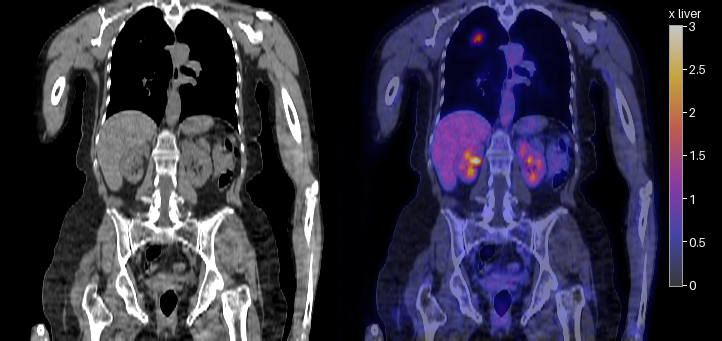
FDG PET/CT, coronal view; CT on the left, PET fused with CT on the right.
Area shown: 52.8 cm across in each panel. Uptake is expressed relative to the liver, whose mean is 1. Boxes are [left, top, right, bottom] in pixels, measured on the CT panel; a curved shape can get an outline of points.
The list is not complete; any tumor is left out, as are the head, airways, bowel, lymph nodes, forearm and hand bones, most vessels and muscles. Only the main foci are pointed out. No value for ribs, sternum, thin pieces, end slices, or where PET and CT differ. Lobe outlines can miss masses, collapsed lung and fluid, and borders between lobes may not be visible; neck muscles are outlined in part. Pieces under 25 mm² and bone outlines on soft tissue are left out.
The plane lies in the middle of the trunk.
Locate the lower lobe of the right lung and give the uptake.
At [106, 53, 172, 124]; about 0.3 x liver.
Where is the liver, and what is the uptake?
At [98, 109, 156, 190]; here 1.0 times the whole liver's mean.
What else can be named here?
Right gluteus maximus: [76, 250, 93, 293]
Aorta: [165, 91, 180, 124] and [174, 44, 189, 65]; about 0.7 x liver
Right humerus: [51, 78, 64, 105]
Right scapula: outline 99,9 103,9 103,15 106,19 111,19 112,16 117,16 118,13 123,13 123,15 121,18 113,18 110,24 105,25 99,46 97,43 93,46 92,41 96,41 99,37 102,24
Left kidney: [181, 141, 211, 187]; about 1.2 x liver
Right femur: [83, 285, 111, 340]; about 0.3 x liver
Middle lobe of the right lung: [111, 75, 116, 77]
Right ribs: [139, 3, 152, 8] and [120, 22, 124, 30] and [111, 38, 114, 46] and [109, 53, 110, 58] and [107, 63, 110, 71] and [107, 78, 110, 90] and [106, 97, 109, 105] and [102, 113, 105, 124] and [95, 135, 97, 143] and [94, 160, 96, 165]
Left iliac bone, acetabulum and ischium: outline 225,206 228,206 229,210 233,210 232,215 227,215 220,222 212,241 215,268 219,272 223,284 222,287 215,291 215,296 210,300 206,309 199,312 191,324 187,324 189,313 196,309 199,291 206,271 205,260 199,252 200,222 212,219 221,210 224,210; about 0.4 x liver
Right psoas muscle: [137, 160, 152, 196]
Right paraspinal muscles: [158, 0, 169, 2]
Upper lobe of the left lung: [177, 9, 236, 80]; about 0.2 x liver
Pancreas: [198, 141, 209, 149]
Vertebrae (parts of 9 levels): [171, 0, 179, 5] and outline 155,0 160,0 165,6 170,6 168,9 169,16 180,15 178,6 187,6 188,3 193,3 193,5 187,9 187,12 182,13 180,21 175,21 174,18 168,18 166,21 164,9 158,8 155,5 and [167, 22, 176, 30] and [162, 131, 168, 134] and [153, 135, 178, 152] and [154, 156, 177, 174] and [169, 172, 176, 184] and [154, 175, 158, 187] and [142, 191, 160, 209] and [169, 191, 183, 205] and outline 151,203 152,209 156,210 156,212 158,213 157,218 150,218 149,215 141,215 140,218 138,213 148,213 and [169, 203, 182, 218] and [184, 213, 190, 221]; about 0.6 x liver
Upper lobe of the right lung: [111, 6, 173, 74]; about 0.2 x liver away from the focus
Left scapula: [238, 22, 262, 43] and [257, 13, 270, 21]; about 0.4 x liver
Right kidney: [120, 144, 149, 184]; about 1.3 x liver
Right iliac bone, acetabulum and ischium: outline 106,210 116,210 122,219 127,219 127,240 130,256 127,257 124,268 135,291 138,309 145,313 147,321 141,321 137,315 130,315 126,309 125,300 118,293 116,278 120,274 120,263 117,256 117,232 113,219; about 0.5 x liver
Left ribs: outline 193,3 199,3 200,6 209,6 210,9 213,9 213,12 215,13 217,18 215,15 210,15 209,12 204,12 203,8 193,8 and [227, 28, 231, 37] and [232, 41, 236, 49] and [235, 56, 238, 62] and [237, 72, 240, 83] and [235, 88, 238, 96] and [235, 103, 237, 115] and [238, 125, 240, 134] and [241, 144, 243, 149] and [241, 169, 242, 174]
Stomach with its contents: [182, 116, 212, 134]; about 0.7 x liver
Lower lobe of the left lung: [180, 75, 237, 127]; about 0.2 x liver
Sacrum: [128, 219, 199, 249]; about 0.5 x liver
Left psoas muscle: [179, 160, 195, 202]; about 0.3 x liver
Left gluteus medius: [217, 216, 254, 281]; about 0.2 x liver
Left gluteus minimus: [220, 266, 234, 284]
Left paraspinal muscles: [182, 0, 190, 2]
Spleen: [229, 138, 234, 143]
Left femur: [216, 285, 250, 340]; about 0.3 x liver
Pulmonary artery: [188, 63, 201, 71]
Right gluteus medius: [97, 213, 114, 262] and [87, 278, 91, 284]; about 0.3 x liver
Left humerus: [282, 91, 300, 143] and [306, 181, 317, 196]; about 0.2 x liver
On PET there is increased uptake at [194, 156, 196, 162], in or next to the left kidney (up to 2.5 x liver). Increased uptake in or close to the right kidney lies at [131, 153, 146, 174]; peak above the display maximum of 3 x liver.
A focus of increased uptake lies at the edge of the upper lobe of the right lung, at [138, 34, 148, 43]; up to 2.3 x liver.